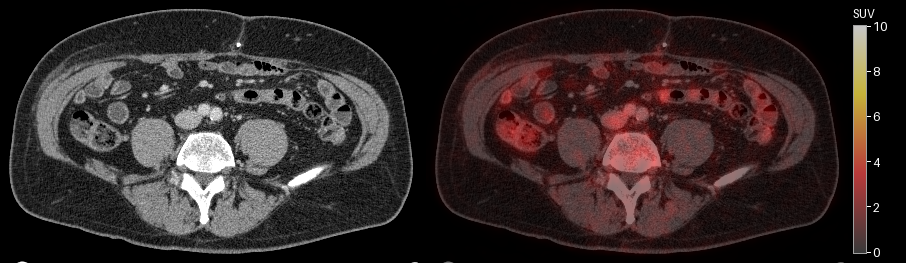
18F-FDG PET/CT, axial view; left: CT; right: fused PET/CT.
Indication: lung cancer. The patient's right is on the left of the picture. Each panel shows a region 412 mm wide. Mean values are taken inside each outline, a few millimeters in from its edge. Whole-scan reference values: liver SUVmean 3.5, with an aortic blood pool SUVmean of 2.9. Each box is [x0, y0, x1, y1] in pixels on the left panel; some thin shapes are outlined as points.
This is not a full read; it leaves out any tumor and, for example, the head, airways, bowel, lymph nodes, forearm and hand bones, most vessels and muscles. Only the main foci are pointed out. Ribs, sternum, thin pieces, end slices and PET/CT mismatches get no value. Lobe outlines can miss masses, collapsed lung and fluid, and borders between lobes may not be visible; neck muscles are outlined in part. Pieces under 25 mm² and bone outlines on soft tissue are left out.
Lower abdomen, at the iliac crests.
| Structure | Location | Uptake |
|---|---|---|
| left common iliac artery | [210, 107, 221, 121] | - |
| right common iliac artery | [198, 104, 209, 115] | - |
| inferior vena cava | [175, 110, 200, 127] | SUVmean about 2.7, below the liver |
| left deep back muscles | [213, 190, 275, 233] | SUVmean about 1.0 |
| right deep back muscles | [128, 185, 197, 232] | SUVmean about 0.9 |
| left psoas | [238, 121, 284, 167] | SUVmean about 0.8 |
| right psoas | [133, 119, 174, 166] | SUVmean about 0.9 |
| left ilium | [290, 168, 321, 184] | - |
| vertebra | [176, 133, 234, 172] and outline 184,174 194,179 202,190 219,177 223,179 223,187 209,199 206,223 201,223 201,210 195,197 182,187 | SUVmean about 2.2 |